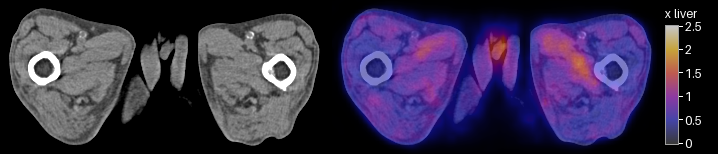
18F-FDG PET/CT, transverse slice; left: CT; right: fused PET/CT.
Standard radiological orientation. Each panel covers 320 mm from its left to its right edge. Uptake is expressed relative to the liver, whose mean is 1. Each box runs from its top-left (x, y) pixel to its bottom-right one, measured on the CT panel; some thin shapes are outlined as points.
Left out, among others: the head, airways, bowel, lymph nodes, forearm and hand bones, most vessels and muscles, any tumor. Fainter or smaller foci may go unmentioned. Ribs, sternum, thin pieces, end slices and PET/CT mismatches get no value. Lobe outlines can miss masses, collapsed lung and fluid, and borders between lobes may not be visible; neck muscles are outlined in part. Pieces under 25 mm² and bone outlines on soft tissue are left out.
Upper thighs.
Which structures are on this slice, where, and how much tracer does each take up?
Structures:
- Left gluteus maximus: (232, 96) to (293, 134); mean uptake 0.6 times the liver's
- Right gluteus maximus: (35, 92) to (86, 132); mean uptake 0.7 times the liver's
- Left femur: (262, 53) to (296, 89); mean uptake 0.4 times the liver's
- Right femur: (28, 51) to (59, 85); mean uptake 0.4 times the liver's